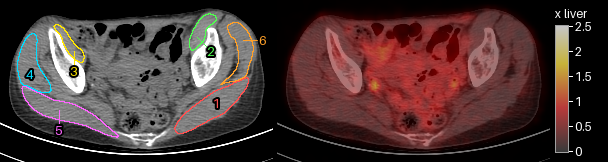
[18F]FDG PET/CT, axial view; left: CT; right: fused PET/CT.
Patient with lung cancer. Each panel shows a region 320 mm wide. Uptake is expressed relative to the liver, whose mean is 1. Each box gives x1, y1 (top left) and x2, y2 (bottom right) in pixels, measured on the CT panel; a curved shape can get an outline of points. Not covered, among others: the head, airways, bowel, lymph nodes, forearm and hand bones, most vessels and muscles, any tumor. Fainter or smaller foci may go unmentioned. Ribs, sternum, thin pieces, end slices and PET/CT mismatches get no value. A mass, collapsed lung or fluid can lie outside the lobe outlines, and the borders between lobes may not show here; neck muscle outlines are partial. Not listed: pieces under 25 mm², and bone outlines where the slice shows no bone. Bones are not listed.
The slice passes through the pelvis.
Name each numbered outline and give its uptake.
1: left gluteus maximus, about 0.3 x liver
2: left iliopsoas muscle, about 0.3 x liver
3: right iliopsoas muscle, about 0.4 x liver
4: right gluteus medius, about 0.3 x liver
5: right gluteus maximus, about 0.3 x liver
6: left gluteus medius, about 0.3 x liver
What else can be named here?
Left external iliac or femoral artery: x1=184 y1=35 x2=189 y2=43
Left external iliac or femoral vein: x1=183 y1=43 x2=188 y2=53
Right external iliac vein: x1=89 y1=53 x2=94 y2=62
Left gluteus minimus: x1=213 y1=25 x2=233 y2=81
Right gluteus minimus: outline 41,30 46,36 52,65 64,86 52,80 42,65 39,56